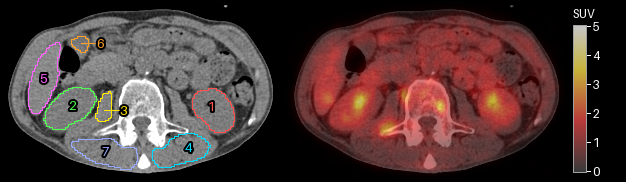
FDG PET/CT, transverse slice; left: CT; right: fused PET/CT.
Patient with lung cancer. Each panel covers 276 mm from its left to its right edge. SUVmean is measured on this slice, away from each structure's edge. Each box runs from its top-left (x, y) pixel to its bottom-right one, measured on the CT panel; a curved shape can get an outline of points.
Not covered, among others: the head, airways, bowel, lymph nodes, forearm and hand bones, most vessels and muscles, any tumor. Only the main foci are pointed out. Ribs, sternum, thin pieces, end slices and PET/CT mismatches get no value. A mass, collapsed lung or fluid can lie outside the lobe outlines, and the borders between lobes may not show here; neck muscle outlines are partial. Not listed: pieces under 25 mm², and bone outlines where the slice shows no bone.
Abdomen.
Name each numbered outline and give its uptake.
1: left kidney, SUVmean about 1.9
2: right kidney, SUVmean about 2.1
3: right psoas, SUVmean about 1.0
4: left deep back muscles, SUVmean about 0.6
5: liver, SUVmean about 1.7
6: gallbladder
7: right deep back muscles, SUVmean about 0.7
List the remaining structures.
Aorta: (135, 58) to (153, 72); SUVmean about 1.2
Inferior vena cava: (106, 65) to (128, 83); SUVmean about 1.0
Left psoas: (168, 88) to (188, 120); SUVmean about 0.7
Vertebrae (parts of two levels): outline (130, 80) (154, 83) (162, 95) (165, 120) (185, 127) (188, 132) (167, 132) (161, 146) (149, 128) (152, 123) (149, 116) (135, 115) (131, 120) (134, 128) (125, 145) (121, 145) (117, 132) (96, 134) (120, 119) (121, 90) and (129, 132) to (135, 143) and (147, 133) to (155, 143) and (138, 155) to (148, 168); SUVmean about 1.7